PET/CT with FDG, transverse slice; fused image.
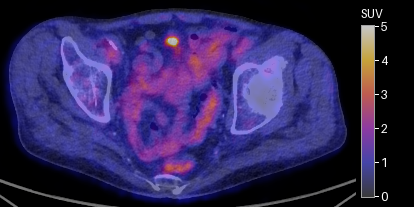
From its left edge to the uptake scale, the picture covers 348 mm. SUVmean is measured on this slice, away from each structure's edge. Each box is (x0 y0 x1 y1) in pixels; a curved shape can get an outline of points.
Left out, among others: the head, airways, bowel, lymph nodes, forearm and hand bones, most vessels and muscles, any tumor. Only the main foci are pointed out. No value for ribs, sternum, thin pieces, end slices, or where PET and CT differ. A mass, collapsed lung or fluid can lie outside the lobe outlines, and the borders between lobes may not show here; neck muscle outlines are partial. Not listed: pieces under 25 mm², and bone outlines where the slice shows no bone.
Pelvic level.
[{"structure": "left external iliac or femoral artery", "location": "(242 37 253 49)"}, {"structure": "right external iliac artery", "location": "(106 36 119 48)"}, {"structure": "left external iliac or femoral vein", "location": "(231 47 243 59)"}, {"structure": "right external iliac vein", "location": "(110 49 121 63)"}, {"structure": "left gluteus maximus", "location": "outline 327,122 331,126 330,136 315,148 247,165 219,180 207,179 215,166 234,154 264,143 307,135", "uptake": "SUVmean 0.8"}, {"structure": "right gluteus maximus", "location": "outline 27,110 47,117 64,130 111,154 132,173 134,179 44,144 34,135", "uptake": "SUVmean 0.8"}, {"structure": "left gluteus medius", "location": "(287 67 329 136)", "uptake": "SUVmean 0.8"}, {"structure": "right gluteus medius", "location": "(14 42 60 117)", "uptake": "SUVmean 0.8"}, {"structure": "left gluteus minimus", "location": "outline 302,60 310,65 306,95 286,124 272,127 295,88", "uptake": "SUVmean 0.8"}, {"structure": "right gluteus minimus", "location": "outline 44,37 54,42 57,75 79,112 60,102 40,72 39,49", "uptake": "SUVmean 0.8"}, {"structure": "left iliopsoas", "location": "(243 36 292 61)", "uptake": "SUVmean 0.9"}, {"structure": "right iliopsoas", "location": "(60 24 108 64)", "uptake": "SUVmean 0.9"}, {"structure": "left ilium and acetabulum", "location": "(231 56 286 134)", "uptake": "SUVmean 0.9"}, {"structure": "right ilium", "location": "(60 37 111 122)", "uptake": "SUVmean 1.2"}, {"structure": "sacrum", "location": "(144 175 187 193)", "uptake": "SUVmean 0.7"}, {"structure": "left femur", "location": "(258 89 268 97)"}]
There is also increased uptake at (167 38 177 45) (peak above SUV 5, the top of the scale).